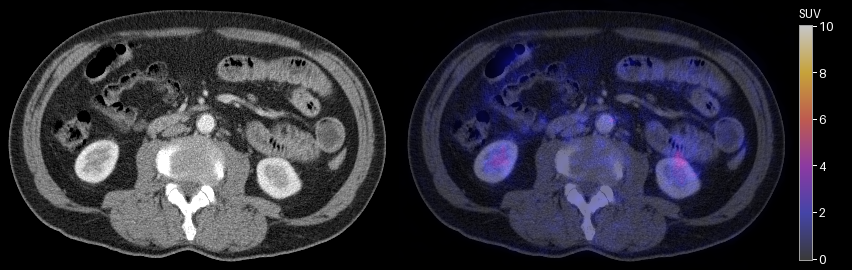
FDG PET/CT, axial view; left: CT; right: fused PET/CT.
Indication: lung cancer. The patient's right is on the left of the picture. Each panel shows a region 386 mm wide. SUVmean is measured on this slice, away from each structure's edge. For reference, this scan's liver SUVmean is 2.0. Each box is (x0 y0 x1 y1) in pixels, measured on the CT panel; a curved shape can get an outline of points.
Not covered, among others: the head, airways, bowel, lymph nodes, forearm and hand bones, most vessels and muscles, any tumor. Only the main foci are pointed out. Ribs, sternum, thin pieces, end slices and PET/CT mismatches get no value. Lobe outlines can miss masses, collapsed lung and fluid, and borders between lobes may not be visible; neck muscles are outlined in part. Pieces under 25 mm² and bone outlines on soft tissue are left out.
Abdominal level.
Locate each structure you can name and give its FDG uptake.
Outlined structures:
- Left kidney: (256 157 300 198); SUVmean about 1.9, similar to the liver
- Right kidney: (75 141 117 181); SUVmean about 2.0, similar to the liver
- Aorta: (196 114 214 132); SUVmean about 1.5, below the liver
- Inferior vena cava: (164 124 185 135)
- Left deep back muscles: (198 201 263 247); SUVmean about 0.6
- Right deep back muscles: (113 198 180 243); SUVmean about 0.6
- Left psoas: (224 145 248 190); SUVmean about 0.5
- Right psoas: (136 141 159 186); SUVmean about 0.6
- Vertebrae (parts of two levels): (156 151 169 172) and (166 184 175 193) and (201 187 215 203) and outline 173,190 182,196 186,205 191,205 193,198 200,193 208,201 205,206 189,211 195,228 192,238 187,238 183,229 186,214 169,200; SUVmean about 1.2